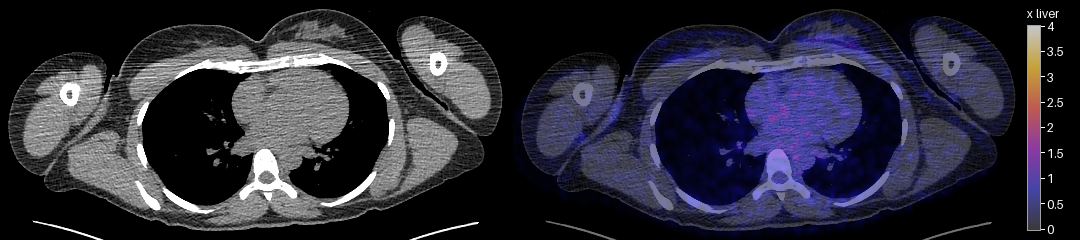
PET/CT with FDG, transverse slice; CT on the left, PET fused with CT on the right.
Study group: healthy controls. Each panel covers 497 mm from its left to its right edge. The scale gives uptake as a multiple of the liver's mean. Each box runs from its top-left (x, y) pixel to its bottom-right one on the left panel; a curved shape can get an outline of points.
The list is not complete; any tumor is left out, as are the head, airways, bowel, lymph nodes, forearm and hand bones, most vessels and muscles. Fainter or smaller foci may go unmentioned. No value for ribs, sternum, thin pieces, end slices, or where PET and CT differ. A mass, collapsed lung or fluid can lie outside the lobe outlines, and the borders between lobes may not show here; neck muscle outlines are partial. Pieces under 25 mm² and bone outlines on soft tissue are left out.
Thoracic level.
Structures:
- Left lower lobe: (290, 139) to (384, 198); mean uptake 0.3 times the liver's
- Right lower lobe: (144, 130) to (251, 204); mean uptake 0.3 times the liver's
- Right middle lobe: (143, 70) to (240, 139); mean uptake 0.2 times the liver's
- Left upper lobe: (319, 64) to (387, 142); mean uptake 0.2 times the liver's
- Right upper lobe: (209, 70) to (248, 79)
- Myocardium: outline (321, 84) (334, 84) (350, 101) (350, 114) (344, 130) (325, 142) (315, 140) (311, 131) (328, 131) (337, 122) (340, 100) (330, 93) (310, 100) (292, 97) (295, 92)
- Left atrium: (251, 114) to (308, 147); mean uptake 0.8 times the liver's
- Right atrium: (232, 78) to (265, 122); mean uptake 0.8 times the liver's
- Left ventricle: (288, 94) to (340, 131); mean uptake 0.6 times the liver's
- Right ventricle: (269, 69) to (331, 94); mean uptake 0.7 times the liver's
- Aorta: (279, 150) to (301, 168) and (267, 99) to (281, 109); mean uptake 0.8 times the liver's
- Left deep back muscles: (272, 192) to (302, 211); mean uptake 0.4 times the liver's
- Right deep back muscles: (231, 192) to (265, 214); mean uptake 0.3 times the liver's
- Left humerus: (430, 52) to (447, 75); mean uptake 0.2 times the liver's
- Right humerus: (59, 83) to (79, 105); mean uptake 0.2 times the liver's
- Right scapula: (137, 183) to (159, 209)
- Sternum: (243, 57) to (286, 71)
- Vertebrae (parts of two levels): outline (261, 149) (267, 149) (273, 155) (277, 179) (293, 188) (296, 196) (289, 196) (282, 188) (255, 188) (243, 199) (241, 197) (241, 191) (255, 180) (254, 160) and (264, 192) to (271, 199); mean uptake 0.8 times the liver's
- Right ribs: (177, 60) to (210, 77) and (137, 103) to (146, 123) and (138, 144) to (145, 167) and (164, 189) to (210, 213)
- Left ribs: (317, 54) to (350, 68) and (378, 83) to (388, 99) and (389, 120) to (393, 143) and (321, 172) to (374, 205) and (285, 181) to (296, 195)